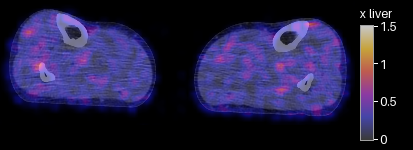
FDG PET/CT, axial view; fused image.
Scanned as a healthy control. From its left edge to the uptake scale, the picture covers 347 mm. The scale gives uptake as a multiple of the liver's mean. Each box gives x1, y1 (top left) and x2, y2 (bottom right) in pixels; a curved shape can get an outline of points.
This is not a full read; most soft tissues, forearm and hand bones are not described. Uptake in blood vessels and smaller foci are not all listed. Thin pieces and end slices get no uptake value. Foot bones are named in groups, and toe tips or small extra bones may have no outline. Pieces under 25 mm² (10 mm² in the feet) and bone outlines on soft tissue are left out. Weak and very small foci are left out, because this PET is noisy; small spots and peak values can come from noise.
The slice passes through the lower legs.
| Structure | Location | Uptake |
|---|---|---|
| left fibula | x1=297 y1=73 x2=313 y2=91 | - |
| right fibula | x1=39 y1=63 x2=54 y2=81 | - |
| left tibia | x1=272 y1=21 x2=308 y2=52 | about 0.2 x liver |
| right tibia | x1=56 y1=13 x2=87 y2=47 | about 0.1 x liver |